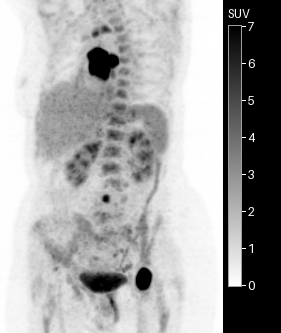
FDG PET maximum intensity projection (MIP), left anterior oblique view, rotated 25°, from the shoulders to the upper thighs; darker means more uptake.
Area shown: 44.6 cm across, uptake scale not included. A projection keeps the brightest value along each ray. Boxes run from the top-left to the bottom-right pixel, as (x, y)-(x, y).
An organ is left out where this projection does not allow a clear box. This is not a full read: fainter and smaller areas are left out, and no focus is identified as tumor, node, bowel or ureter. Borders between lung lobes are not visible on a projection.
The liver is at (36, 82)-(127, 164), projected value about SUV 2.7. Spleen (128, 103)-(170, 159): projected value about SUV 2.9. Left kidney (116, 122)-(159, 186): peak SUV 6.9 in this picture. The right kidney is at (61, 134)-(104, 191), peak SUV 6.1 in this picture. Urinary bladder, (77, 271)-(130, 299), peak above SUV 7, the top of the scale.
An area of increased uptake lies in the chest, right of the midline, covering (85, 43)-(121, 84); peak above SUV 7, the top of the scale. There is a focus of increased uptake over the left hip bone (peak above SUV 7, the top of the scale), at (134, 266)-(153, 291). Focal uptake over the spine, at (101, 194)-(110, 203): peak above SUV 7, the top of the scale. Focal uptake over the right upper lobe, at (91, 25)-(111, 37): peak SUV 6.0 in this picture.
Further areas of uptake project over the abdomen or pelvis at (105, 293)-(118, 312); peak SUV 6.5 in this picture.